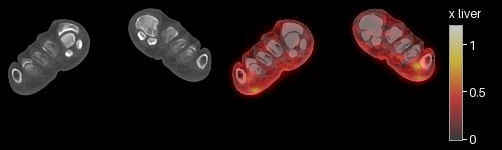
18F-FDG PET/CT, transverse slice (bone window); left: CT; right: fused PET/CT.
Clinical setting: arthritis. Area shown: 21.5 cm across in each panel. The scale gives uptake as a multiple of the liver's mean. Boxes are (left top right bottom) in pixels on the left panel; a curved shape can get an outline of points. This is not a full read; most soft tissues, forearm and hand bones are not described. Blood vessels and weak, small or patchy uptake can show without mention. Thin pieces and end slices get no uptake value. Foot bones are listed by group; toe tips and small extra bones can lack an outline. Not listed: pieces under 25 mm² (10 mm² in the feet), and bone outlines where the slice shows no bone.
Ankle or foot level.
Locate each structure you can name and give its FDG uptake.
The left metatarsal bones are at (136 13 158 44) and (162 27 193 58), mean uptake 0.1 times the liver's. The right metatarsal and toe bones are at (58 22 81 56) and (22 40 57 72) and (12 68 21 81), mean uptake 0.1 times the liver's. The left toe bones are at (198 54 207 67) and (191 47 195 50).